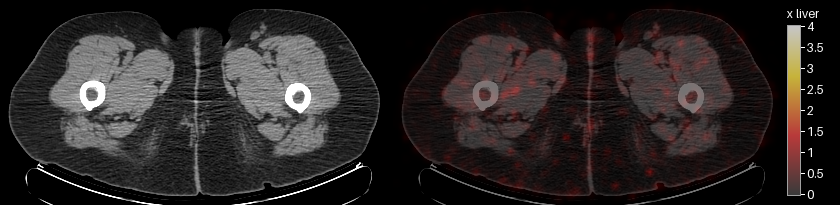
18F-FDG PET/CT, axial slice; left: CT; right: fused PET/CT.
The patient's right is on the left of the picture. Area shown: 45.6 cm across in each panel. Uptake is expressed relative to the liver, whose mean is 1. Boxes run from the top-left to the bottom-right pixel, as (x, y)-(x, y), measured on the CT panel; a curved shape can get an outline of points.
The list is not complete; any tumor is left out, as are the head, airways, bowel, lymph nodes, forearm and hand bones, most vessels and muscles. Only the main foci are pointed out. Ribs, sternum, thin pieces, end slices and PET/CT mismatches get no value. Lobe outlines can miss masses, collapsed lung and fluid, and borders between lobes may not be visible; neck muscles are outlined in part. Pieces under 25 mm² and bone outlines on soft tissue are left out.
Level of the upper thighs, below the pelvic bones.
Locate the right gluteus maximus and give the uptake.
At (65, 119)-(119, 152); mean uptake 0.1 times the liver's.
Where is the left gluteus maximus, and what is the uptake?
At (277, 119)-(322, 154); mean uptake 0.2 times the liver's.
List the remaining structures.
Left femur: (285, 83)-(310, 112); mean uptake 0.2 times the liver's
Right femur: (79, 80)-(105, 109); mean uptake 0.2 times the liver's